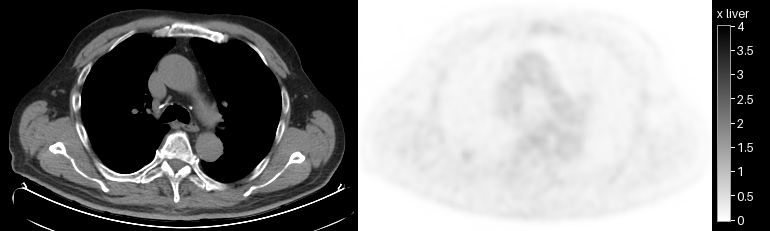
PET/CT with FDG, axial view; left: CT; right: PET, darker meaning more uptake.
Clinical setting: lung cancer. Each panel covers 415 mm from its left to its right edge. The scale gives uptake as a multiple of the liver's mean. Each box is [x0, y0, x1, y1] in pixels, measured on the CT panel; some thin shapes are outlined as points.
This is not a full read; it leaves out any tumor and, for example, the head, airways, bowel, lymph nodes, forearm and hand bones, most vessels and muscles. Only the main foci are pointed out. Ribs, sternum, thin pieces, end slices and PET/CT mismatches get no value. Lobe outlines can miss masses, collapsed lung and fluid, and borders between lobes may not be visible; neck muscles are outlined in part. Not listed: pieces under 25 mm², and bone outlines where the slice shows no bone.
Chest.
| Structure | Location | Uptake |
|---|---|---|
| lower lobe of the left lung | [202, 144, 256, 181] | about 0.2 x liver |
| lower lobe of the right lung | [99, 125, 169, 172] | about 0.3 x liver |
| upper lobe of the left lung | [190, 38, 280, 163] | about 0.2 x liver |
| upper lobe of the right lung | [81, 35, 174, 153] | about 0.2 x liver |
| aorta | [160, 54, 196, 90] and [195, 132, 223, 161] | about 0.6 x liver |
| left paraspinal muscles | [180, 180, 203, 198] | about 0.4 x liver |
| right paraspinal muscles | [144, 177, 171, 197] | about 0.4 x liver |
| left scapula | outline 295,152 299,152 303,156 304,158 301,162 290,163 273,180 264,185 254,188 247,195 245,195 245,193 251,187 266,183 282,170 288,162 290,156 | - |
| right scapula | outline 58,142 61,142 63,144 66,153 73,160 76,167 81,172 90,178 94,178 101,181 107,190 105,191 97,181 87,177 77,171 71,160 64,154 52,152 49,148 50,146 | - |
| sternum | [168, 22, 213, 39] | - |
| vertebrae (parts of two levels) | [161, 133, 193, 162] and outline 164,162 168,165 171,173 167,170 163,170 159,176 147,182 142,182 142,178 145,175 160,168 and [176, 166, 189, 176] and [170, 170, 189, 201] and [191, 177, 203, 187] | about 0.7 x liver |
| right ribs | [111, 32, 131, 49] and [78, 65, 89, 83] and [73, 95, 80, 111] and [77, 125, 86, 147] and outline 156,154 160,154 160,162 138,182 110,179 99,167 100,164 110,171 127,175 145,167 | - |
| left ribs | [251, 45, 266, 63] and [281, 90, 288, 112] and [276, 123, 283, 142] and [251, 159, 267, 179] and [192, 159, 221, 188] | - |